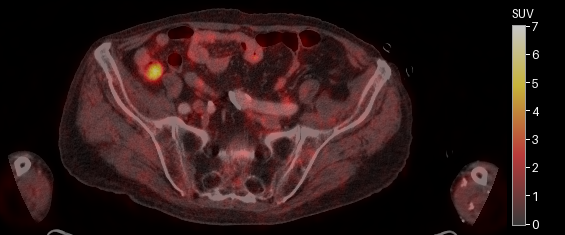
[18F]FDG PET/CT, axial view; PET fused with CT.
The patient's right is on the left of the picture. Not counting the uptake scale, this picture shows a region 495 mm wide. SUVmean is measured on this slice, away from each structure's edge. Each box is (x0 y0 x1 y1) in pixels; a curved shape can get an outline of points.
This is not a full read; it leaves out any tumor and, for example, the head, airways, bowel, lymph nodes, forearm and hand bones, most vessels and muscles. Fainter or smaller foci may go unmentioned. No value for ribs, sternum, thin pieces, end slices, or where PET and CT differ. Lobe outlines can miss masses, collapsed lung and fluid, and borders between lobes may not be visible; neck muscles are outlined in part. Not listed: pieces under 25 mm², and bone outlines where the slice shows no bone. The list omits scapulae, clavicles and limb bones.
Pelvic level.
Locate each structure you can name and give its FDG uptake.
| Structure | Location | Uptake |
|---|---|---|
| left iliac artery | (231 91 298 115) | SUVmean 1.1 |
| right iliac artery | (177 104 189 113) | - |
| left iliac vein | (259 114 279 127) | - |
| right iliac vein | (193 100 204 112) | - |
| left deep back muscles | (254 205 261 209) | - |
| right deep back muscles | (196 196 221 206) | - |
| left gluteus maximus | outline 344,162 355,162 356,169 350,178 306,203 290,206 291,201 319,174 | SUVmean 0.7 |
| right gluteus maximus | outline 105,147 122,148 149,165 175,191 178,200 165,198 103,161 99,151 | SUVmean 0.7 |
| left gluteus medius | outline 388,94 395,97 398,105 398,123 393,132 375,149 340,156 313,170 314,162 328,145 358,133 379,115 | SUVmean 0.8 |
| right gluteus medius | (77 80 153 158) | SUVmean 0.8 |
| left gluteus minimus | (370 94 379 113) | - |
| right gluteus minimus | outline 97,68 104,74 119,106 132,121 120,115 106,101 97,78 | - |
| left iliopsoas | (299 68 373 126) | SUVmean 0.8 |
| right iliopsoas | (120 67 181 116) | SUVmean 0.7 |
| left hip bone | outline 379,59 386,62 390,75 376,93 367,115 355,126 328,139 316,153 295,192 279,203 277,191 299,143 300,128 324,130 350,116 370,83 | SUVmean 0.8 |
| right hip bone | outline 105,42 109,42 110,55 133,103 154,119 175,117 173,130 186,170 182,193 165,175 150,133 125,112 114,96 108,77 94,55 96,48 | SUVmean 0.8 |
| sacrum | (174 120 298 203) | SUVmean 0.7 |
There is also increased uptake at (149 65 160 77) (peak SUV 5.9 in this picture), outside the named organs.